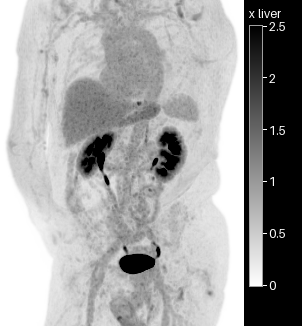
MIP of an FDG PET scan, seen from 25° left of the front (left anterior oblique), from the shoulders to the upper thighs; darker means more uptake.
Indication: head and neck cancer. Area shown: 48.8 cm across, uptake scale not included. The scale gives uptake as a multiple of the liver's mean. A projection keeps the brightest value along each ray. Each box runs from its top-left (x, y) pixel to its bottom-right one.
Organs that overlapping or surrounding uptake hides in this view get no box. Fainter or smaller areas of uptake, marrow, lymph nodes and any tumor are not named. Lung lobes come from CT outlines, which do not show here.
Organs that stand out:
Liver: (59, 81) to (140, 154); projected value about 1.2 x the liver's mean
Spleen: (158, 92) to (199, 124); projected value about 0.9 x the liver's mean
Left kidney: (149, 126) to (187, 183); peak over 2.5 x liver, where the scale ends
Right kidney: (74, 130) to (117, 181); peak over 2.5 x liver, where the scale ends
Urinary bladder: (115, 252) to (157, 274); peak over 2.5 x liver, where the scale ends
Further areas of uptake project over the abdomen or pelvis at (155, 245) to (161, 257) and (103, 174) to (109, 185); brightest of these: peak over 2.5 x liver, where the scale ends.